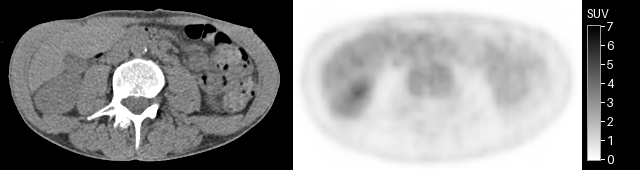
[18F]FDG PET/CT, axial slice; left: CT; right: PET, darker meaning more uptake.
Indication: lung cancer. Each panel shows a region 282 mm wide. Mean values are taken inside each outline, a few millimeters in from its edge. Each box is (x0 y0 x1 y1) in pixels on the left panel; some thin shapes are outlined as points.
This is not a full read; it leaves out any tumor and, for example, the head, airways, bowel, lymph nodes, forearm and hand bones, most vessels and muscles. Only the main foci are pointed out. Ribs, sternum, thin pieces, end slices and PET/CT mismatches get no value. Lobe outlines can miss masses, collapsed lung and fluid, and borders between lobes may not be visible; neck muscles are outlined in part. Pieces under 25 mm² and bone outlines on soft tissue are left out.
The slice passes through the abdomen.
[{"structure": "gallbladder", "location": "(64 52 79 65)"}, {"structure": "right kidney", "location": "(37 78 74 111)", "uptake": "SUVmean 3.0"}, {"structure": "liver", "location": "(29 26 102 89)", "uptake": "SUVmean 2.3"}, {"structure": "aorta", "location": "(131 38 145 54)"}, {"structure": "inferior vena cava", "location": "(111 46 126 60)"}, {"structure": "left deep back muscles", "location": "(143 117 199 157)", "uptake": "SUVmean 0.6"}, {"structure": "right deep back muscles", "location": "(74 121 133 157)", "uptake": "SUVmean 0.5"}, {"structure": "left psoas", "location": "(166 66 199 109)", "uptake": "SUVmean 0.7"}, {"structure": "right psoas", "location": "(78 64 108 111)", "uptake": "SUVmean 0.7"}, {"structure": "vertebrae (parts of two levels)", "location": "outline 132,60 153,61 163,75 162,88 156,94 150,97 127,95 119,100 120,105 134,115 156,106 154,117 146,116 140,121 137,146 137,132 130,117 123,117 117,123 116,114 87,119 115,99 112,85 115,70 and (121 120 128 126)", "uptake": "SUVmean 2.4"}]
Increased uptake in or close to the right kidney lies at (62 90 68 95); peak SUV 4.4 in this picture.